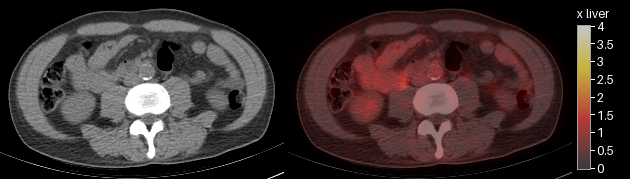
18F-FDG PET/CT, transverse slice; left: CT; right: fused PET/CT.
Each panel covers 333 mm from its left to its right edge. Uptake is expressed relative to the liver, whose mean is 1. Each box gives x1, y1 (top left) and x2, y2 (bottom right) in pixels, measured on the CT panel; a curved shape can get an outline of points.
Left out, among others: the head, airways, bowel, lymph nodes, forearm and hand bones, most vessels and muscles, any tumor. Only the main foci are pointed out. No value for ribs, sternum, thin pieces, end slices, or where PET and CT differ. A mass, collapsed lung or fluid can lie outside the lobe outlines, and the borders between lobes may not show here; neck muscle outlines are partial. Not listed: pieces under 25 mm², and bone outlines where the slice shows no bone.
Abdomen.
| Structure | Location | Uptake |
|---|---|---|
| left kidney | x1=208 y1=93 x2=223 y2=108 | - |
| right kidney | x1=62 y1=93 x2=95 y2=122 | - |
| aorta | x1=139 y1=64 x2=154 y2=78 | - |
| inferior vena cava | x1=124 y1=74 x2=139 y2=84 | - |
| left deep back muscles | x1=157 y1=124 x2=203 y2=156 | mean uptake 0.4 times the liver's |
| right deep back muscles | x1=93 y1=131 x2=145 y2=160 | mean uptake 0.4 times the liver's |
| left psoas | x1=166 y1=78 x2=190 y2=114 | mean uptake 0.3 times the liver's |
| right psoas | x1=100 y1=86 x2=125 y2=119 | mean uptake 0.5 times the liver's |
| vertebrae (parts of two levels) | x1=125 y1=84 x2=168 y2=114 and x1=130 y1=121 x2=139 y2=133 and outline 139,123 143,124 148,133 155,123 159,123 162,127 152,137 154,150 152,157 148,156 149,144 147,138 142,133 135,134 135,128 | - |